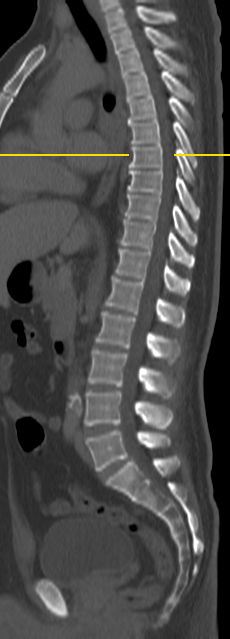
Sagittal CT along the spine; the yellow line, broken over the vertebra, marks the level of the next picture.
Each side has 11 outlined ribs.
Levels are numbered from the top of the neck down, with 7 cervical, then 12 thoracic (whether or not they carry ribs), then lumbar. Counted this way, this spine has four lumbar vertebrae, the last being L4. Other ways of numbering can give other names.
The line runs through the body of T7.
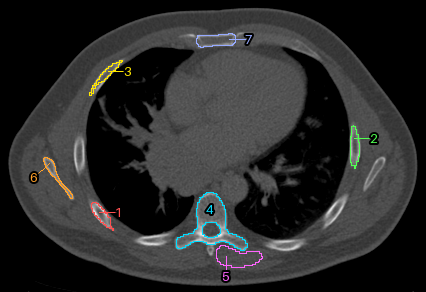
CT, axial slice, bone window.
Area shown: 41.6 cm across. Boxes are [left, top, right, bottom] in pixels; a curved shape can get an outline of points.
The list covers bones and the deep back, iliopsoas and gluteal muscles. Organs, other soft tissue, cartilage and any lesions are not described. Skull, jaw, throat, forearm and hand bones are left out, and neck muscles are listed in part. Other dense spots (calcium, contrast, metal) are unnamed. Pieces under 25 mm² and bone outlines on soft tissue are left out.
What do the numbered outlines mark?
1: right 6th rib
2: left 5th rib
3: right 4th rib
4: T7 vertebra
5: left deep back muscles
6: right scapula
7: sternum
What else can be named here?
Part of T6: [206, 246, 213, 255]
Left 4th rib: [287, 40, 319, 59]
Left 6th rib: outline 343,196 347,196 338,215 330,224 322,228 325,224 323,217 328,212 328,209
Left 7th rib: [265, 240, 302, 250]
Right 5th rib: [74, 137, 84, 175]
Right 7th rib: [136, 233, 173, 244]
Left scapula: [364, 157, 384, 189]
Right deep back muscles: [162, 243, 205, 265]